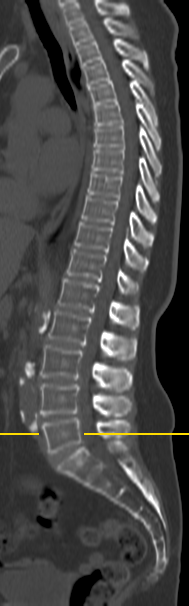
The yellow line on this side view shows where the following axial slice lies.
The line runs through the body of L5.
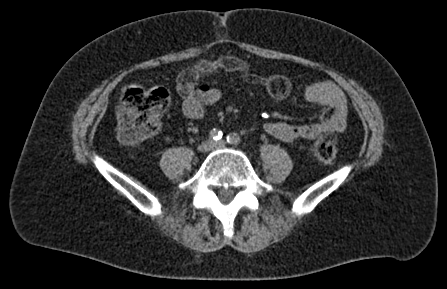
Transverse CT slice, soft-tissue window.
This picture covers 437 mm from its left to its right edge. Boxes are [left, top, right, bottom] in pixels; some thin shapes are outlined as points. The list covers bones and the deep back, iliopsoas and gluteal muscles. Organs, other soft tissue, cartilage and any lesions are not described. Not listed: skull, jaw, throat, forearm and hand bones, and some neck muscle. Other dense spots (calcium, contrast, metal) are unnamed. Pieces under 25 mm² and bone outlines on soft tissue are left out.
On this slice:
L5 vertebra: outline 226,149 245,155 255,176 271,187 260,193 249,192 254,208 240,207 232,218 231,234 224,234 223,221 209,208 196,206 204,194 200,188 192,191 180,186 198,173 210,154
Left ilium: outline 349,164 351,170 345,179 312,210 303,214 292,213 296,198 327,175
Right ilium: outline 93,154 151,194 160,204 160,214 150,216 139,210 96,168
Left deep back muscles: [236, 209, 289, 250]
Right deep back muscles: [163, 203, 220, 250]
Left psoas: [260, 144, 289, 180]
Right psoas: [161, 147, 194, 177]